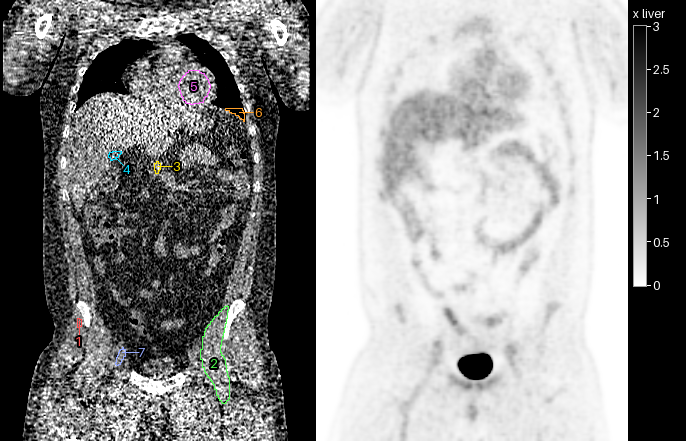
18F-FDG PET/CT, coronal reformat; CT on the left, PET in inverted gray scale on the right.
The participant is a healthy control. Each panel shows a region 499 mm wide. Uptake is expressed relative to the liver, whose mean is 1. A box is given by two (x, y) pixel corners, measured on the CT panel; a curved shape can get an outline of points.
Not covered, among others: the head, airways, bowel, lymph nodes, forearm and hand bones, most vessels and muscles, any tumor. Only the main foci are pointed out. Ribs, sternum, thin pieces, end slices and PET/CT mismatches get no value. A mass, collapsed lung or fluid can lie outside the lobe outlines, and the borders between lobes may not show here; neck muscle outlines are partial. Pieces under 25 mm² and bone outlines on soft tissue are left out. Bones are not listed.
The plane lies in the front part of the trunk.
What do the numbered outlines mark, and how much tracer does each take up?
1: right gluteus minimus
2: left iliopsoas, mean uptake 0.3 times the liver's
3: pancreas
4: gallbladder
5: left ventricle, mean uptake 0.8 times the liver's
6: left lower lobe
7: right external iliac or femoral vein
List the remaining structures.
Urinary bladder: (143, 357)-(172, 377); peak above 3 times the liver's mean, the top of the scale
Liver: (65, 95)-(193, 211); here 0.9 times the whole liver's mean
Right lower lobe: (75, 104)-(81, 110)
Right middle lobe: (77, 64)-(127, 103); mean uptake 0.2 times the liver's
Left upper lobe: outline (185, 35) (193, 35) (198, 40) (205, 42) (223, 59) (237, 88) (239, 103) (242, 107) (225, 107) (222, 109) (215, 106) (214, 104) (218, 97) (216, 79) (210, 70) (194, 55) (193, 51) (177, 40); mean uptake 0.2 times the liver's
Right upper lobe: (91, 41)-(151, 66); mean uptake 0.2 times the liver's
Stomach: (185, 116)-(210, 135) and (147, 136)-(173, 156); mean uptake 0.5 times the liver's
Myocardium: (168, 63)-(215, 110); mean uptake 0.6 times the liver's
Right atrium: (129, 60)-(150, 96); mean uptake 0.6 times the liver's
Right ventricle: (143, 50)-(181, 109); mean uptake 0.9 times the liver's
Left external iliac artery: (192, 341)-(199, 352)
Right external iliac artery: (115, 340)-(123, 352)
Left external iliac or femoral vein: (188, 347)-(196, 367)
Left gluteus medius: (235, 315)-(259, 367); mean uptake 0.2 times the liver's
Left gluteus minimus: (229, 321)-(241, 368); mean uptake 0.2 times the liver's
Right iliopsoas: (82, 315)-(114, 396); mean uptake 0.3 times the liver's